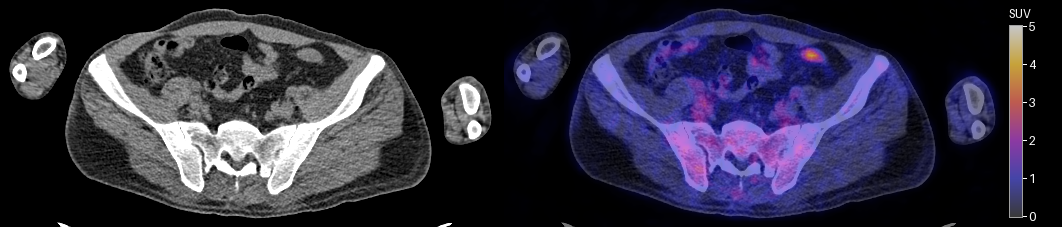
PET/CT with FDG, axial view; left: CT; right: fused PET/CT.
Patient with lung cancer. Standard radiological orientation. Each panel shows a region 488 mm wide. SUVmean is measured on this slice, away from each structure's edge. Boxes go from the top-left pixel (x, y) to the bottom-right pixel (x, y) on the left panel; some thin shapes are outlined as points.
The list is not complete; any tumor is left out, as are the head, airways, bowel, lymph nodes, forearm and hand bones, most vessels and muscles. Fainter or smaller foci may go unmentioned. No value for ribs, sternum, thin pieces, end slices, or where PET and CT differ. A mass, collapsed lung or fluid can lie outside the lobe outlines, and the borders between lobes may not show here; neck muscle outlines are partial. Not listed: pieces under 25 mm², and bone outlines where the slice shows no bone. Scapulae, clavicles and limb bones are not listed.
The slice passes through the pelvis.
| Structure | Location | Uptake |
|---|---|---|
| right iliac artery | (191, 82) to (201, 92) | - |
| left iliac vein | (276, 100) to (293, 116) | SUVmean about 1.1 |
| right iliac vein | (190, 94) to (201, 108) | - |
| left deep back muscles | (242, 176) to (266, 202) | SUVmean about 0.9 |
| right deep back muscles | (207, 173) to (232, 198) | SUVmean about 1.0 |
| left gluteus maximus | outline (368, 150) (376, 151) (378, 159) (366, 172) (302, 198) (283, 201) (283, 196) (305, 177) (332, 170) | SUVmean about 0.6 |
| right gluteus maximus | outline (128, 150) (172, 173) (182, 192) (168, 192) (134, 169) (126, 158) | SUVmean about 0.6 |
| left gluteus medius | outline (393, 85) (401, 96) (395, 132) (354, 147) (318, 167) (303, 169) (308, 157) (320, 145) (375, 111) (387, 89) | SUVmean about 0.7 |
| right gluteus medius | outline (88, 91) (99, 94) (119, 113) (161, 142) (169, 151) (172, 164) (163, 164) (146, 156) (99, 127) (85, 107) | SUVmean about 0.7 |
| left gluteus minimus | outline (377, 74) (383, 74) (387, 82) (376, 104) (352, 124) (330, 132) (334, 123) (359, 107) (368, 83) | SUVmean about 0.7 |
| left iliopsoas | (288, 59) to (366, 121) | SUVmean about 0.8 |
| right iliopsoas | (119, 76) to (192, 121) | SUVmean about 0.7 |
| left hip bone | outline (375, 55) (380, 56) (385, 64) (366, 85) (359, 107) (348, 117) (324, 127) (297, 167) (291, 183) (272, 193) (268, 187) (269, 177) (289, 147) (295, 128) (330, 115) | SUVmean about 1.4 |
| right hip bone | outline (100, 55) (104, 55) (125, 94) (140, 110) (162, 124) (181, 124) (179, 130) (185, 143) (199, 158) (202, 189) (194, 190) (183, 183) (177, 162) (158, 131) (112, 100) (95, 81) (89, 72) (89, 64) | SUVmean about 1.5 |
| sacrum | (180, 121) to (294, 176) | SUVmean about 1.7 |